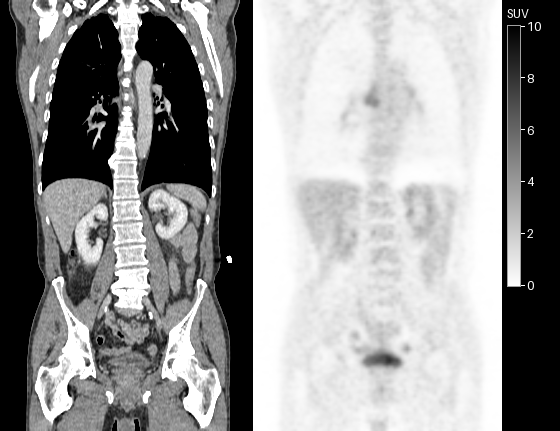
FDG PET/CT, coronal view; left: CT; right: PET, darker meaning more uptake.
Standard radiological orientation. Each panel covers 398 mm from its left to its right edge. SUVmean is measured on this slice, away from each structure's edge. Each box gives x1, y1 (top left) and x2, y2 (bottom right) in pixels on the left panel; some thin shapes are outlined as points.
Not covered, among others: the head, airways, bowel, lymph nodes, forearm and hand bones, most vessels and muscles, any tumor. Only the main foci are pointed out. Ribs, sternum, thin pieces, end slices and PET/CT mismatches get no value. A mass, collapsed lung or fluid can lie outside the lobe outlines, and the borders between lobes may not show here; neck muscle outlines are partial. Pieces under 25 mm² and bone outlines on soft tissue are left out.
The plane lies in the middle of the trunk.
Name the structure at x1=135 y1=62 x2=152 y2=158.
Aorta, SUVmean 1.6.
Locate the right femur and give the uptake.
At x1=35 y1=352 x2=84 y2=423; SUVmean 0.6.
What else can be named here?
Spleen: x1=166 y1=184 x2=205 y2=209; SUVmean 1.6
Right inferior pubic (ischiopubic) ramus: x1=106 y1=392 x2=112 y2=402
Right adrenal gland: x1=104 y1=189 x2=106 y2=198
Right scapula: x1=39 y1=9 x2=58 y2=42 and x1=29 y1=67 x2=37 y2=100 and x1=62 y1=2 x2=70 y2=16; SUVmean 1.1
Vertebrae (parts of 18 levels): x1=116 y1=0 x2=138 y2=6 and x1=117 y1=7 x2=138 y2=23 and x1=120 y1=24 x2=136 y2=38 and x1=121 y1=39 x2=136 y2=51 and x1=123 y1=52 x2=133 y2=66 and x1=125 y1=67 x2=128 y2=70 and x1=123 y1=79 x2=128 y2=81 and x1=123 y1=84 x2=127 y2=85 and x1=124 y1=107 x2=129 y2=110 and x1=120 y1=112 x2=131 y2=125 and x1=117 y1=127 x2=133 y2=141 and x1=110 y1=142 x2=136 y2=160 and x1=109 y1=161 x2=136 y2=177 and x1=113 y1=180 x2=138 y2=198 and x1=112 y1=201 x2=141 y2=220 and x1=113 y1=223 x2=144 y2=243 and x1=114 y1=245 x2=147 y2=265 and x1=111 y1=268 x2=149 y2=286 and x1=112 y1=289 x2=145 y2=308; SUVmean 1.7
Left femur: x1=172 y1=354 x2=219 y2=428; SUVmean 0.7
Right ilium and acetabulum: outline 59,275 61,275 62,279 61,295 64,303 71,314 87,328 87,344 91,354 94,376 88,374 84,378 82,373 87,364 77,355 62,351 68,338 68,326 55,289 51,284 53,279; SUVmean 1.1
Left ilium and acetabulum: outline 197,279 204,281 206,288 189,328 189,342 194,353 192,357 179,357 168,364 176,375 175,379 162,378 169,332 188,314 197,301; SUVmean 1.1
Left kidney: x1=148 y1=189 x2=186 y2=237; SUVmean 2.5
Left humerus: x1=202 y1=0 x2=210 y2=3
Left scapula: outline 181,0 187,0 188,2 199,0 207,9 206,27 219,64 222,95 220,95 218,82 207,55 198,22 188,10 183,10; SUVmean 1.1
Left clavicle: x1=170 y1=0 x2=178 y2=1
Left ribs: x1=149 y1=0 x2=163 y2=10 and x1=139 y1=6 x2=147 y2=12 and x1=177 y1=24 x2=185 y2=33 and x1=191 y1=47 x2=196 y2=55 and x1=198 y1=64 x2=202 y2=74 and x1=203 y1=81 x2=207 y2=91 and x1=206 y1=99 x2=211 y2=110 and x1=207 y1=118 x2=212 y2=128 and x1=209 y1=135 x2=213 y2=147 and x1=211 y1=157 x2=214 y2=170 and x1=211 y1=186 x2=214 y2=196 and x1=206 y1=216 x2=208 y2=222
Right iliac vein: x1=97 y1=294 x2=111 y2=318
Right iliopsoas: outline 109,234 111,234 111,248 113,249 113,274 101,301 97,305 94,318 90,325 84,325 69,310 65,303 65,294 73,305 80,305 89,297 93,277 104,252; SUVmean 0.9
Right humerus: x1=32 y1=0 x2=55 y2=16; SUVmean 0.4
Right kidney: x1=74 y1=202 x2=106 y2=263; SUVmean 2.2
Right lower lobe: x1=42 y1=77 x2=117 y2=186; SUVmean 0.4
Left inferior pubic (ischiopubic) ramus: x1=142 y1=390 x2=150 y2=402
Left gluteus minimus: x1=189 y1=315 x2=209 y2=364; SUVmean 0.9
Pulmonary artery: x1=154 y1=86 x2=167 y2=104
Right gluteus medius: x1=31 y1=289 x2=56 y2=368; SUVmean 0.8
Right gluteus minimus: outline 58,309 66,320 66,340 56,357 49,363 43,364 57,338; SUVmean 0.8
Left gluteus medius: x1=201 y1=292 x2=223 y2=363; SUVmean 0.9
Urinary bladder: x1=109 y1=352 x2=148 y2=366; peak SUV 8.2 in this picture
Left iliopsoas: outline 142,210 144,210 149,221 165,268 167,295 164,308 167,309 175,302 186,298 189,300 195,296 191,308 172,329 165,327 162,313 154,301 151,288 151,264 146,252 147,238 143,233 145,217 142,215; SUVmean 0.8
Left lower lobe: x1=142 y1=88 x2=211 y2=194; SUVmean 0.3
Right ribs: x1=89 y1=0 x2=106 y2=14 and x1=108 y1=7 x2=115 y2=14 and x1=115 y1=22 x2=116 y2=27 and x1=68 y1=26 x2=76 y2=35 and x1=59 y1=43 x2=64 y2=53 and x1=51 y1=58 x2=58 y2=68 and x1=49 y1=75 x2=54 y2=85 and x1=46 y1=94 x2=50 y2=102 and x1=45 y1=111 x2=48 y2=121 and x1=42 y1=131 x2=47 y2=141 and x1=38 y1=152 x2=42 y2=164 and x1=38 y1=182 x2=41 y2=194 and x1=46 y1=217 x2=47 y2=222
Right upper lobe: x1=52 y1=13 x2=120 y2=93; SUVmean 0.4
Liver: x1=44 y1=178 x2=104 y2=252; SUVmean 2.2
Left iliac vein: outline 142,296 147,296 153,305 157,316 160,317 160,329 156,327 153,313 142,303
Left upper lobe: x1=136 y1=15 x2=202 y2=89; SUVmean 0.4
Right clavicle: x1=73 y1=0 x2=84 y2=8; SUVmean 0.8
Focal uptake in the chest, near the midline, next to the right lower lobe, at x1=112 y1=86 x2=126 y2=108: peak SUV 4.4 in this picture.